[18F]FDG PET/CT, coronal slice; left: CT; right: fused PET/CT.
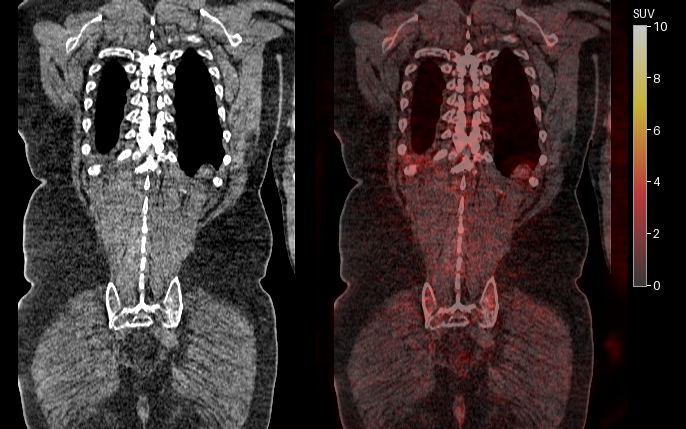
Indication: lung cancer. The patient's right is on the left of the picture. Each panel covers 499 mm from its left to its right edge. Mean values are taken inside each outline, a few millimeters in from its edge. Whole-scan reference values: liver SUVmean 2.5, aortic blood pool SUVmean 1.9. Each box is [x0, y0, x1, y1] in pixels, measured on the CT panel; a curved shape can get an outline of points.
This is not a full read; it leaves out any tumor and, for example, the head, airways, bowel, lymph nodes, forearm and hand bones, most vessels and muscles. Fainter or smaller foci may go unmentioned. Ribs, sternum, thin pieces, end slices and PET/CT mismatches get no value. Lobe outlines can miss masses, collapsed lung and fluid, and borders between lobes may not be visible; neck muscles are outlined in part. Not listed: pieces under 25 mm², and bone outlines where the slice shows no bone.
The plane lies in the back part of the trunk.
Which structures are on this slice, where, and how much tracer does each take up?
[{"structure": "left lower lobe", "location": "[173, 49, 223, 173]", "uptake": "SUVmean 0.5, well below the liver"}, {"structure": "right lower lobe", "location": "[94, 60, 128, 153]", "uptake": "SUVmean 0.7, well below the liver"}, {"structure": "spleen", "location": "[200, 167, 210, 179]"}, {"structure": "left deep back muscles", "location": "[146, 174, 196, 301] and [155, 13, 175, 51]", "uptake": "SUVmean 1.1"}, {"structure": "right deep back muscles", "location": "[93, 163, 142, 304] and [127, 17, 149, 50]", "uptake": "SUVmean 1.1"}, {"structure": "left gluteus maximus", "location": "[176, 288, 253, 428]", "uptake": "SUVmean 0.8"}, {"structure": "right gluteus maximus", "location": "[37, 285, 114, 424]", "uptake": "SUVmean 0.7"}, {"structure": "left ilium", "location": "[164, 275, 181, 325]", "uptake": "SUVmean 2.0"}, {"structure": "right ilium", "location": "[106, 283, 119, 316]", "uptake": "SUVmean 2.0"}, {"structure": "sacrum", "location": "[112, 292, 172, 329]", "uptake": "SUVmean 1.3"}, {"structure": "left scapula", "location": "outline 200,9 204,9 209,15 213,15 215,19 220,21 221,24 224,24 223,27 228,34 238,34 240,36 240,42 236,46 232,46 221,24 218,21 211,20 208,16 202,16", "uptake": "SUVmean 1.4"}, {"structure": "right scapula", "location": "outline 99,15 100,20 91,21 88,24 89,27 85,27 84,31 82,30 72,50 66,50 66,41 69,37 78,36 86,22 91,21", "uptake": "SUVmean 1.4"}, {"structure": "vertebrae (parts of 16 levels)", "location": "[151, 17, 154, 25] and [150, 30, 153, 38] and [149, 41, 158, 51] and [132, 51, 170, 68] and [136, 66, 148, 76] and [154, 66, 165, 78] and [157, 79, 162, 91] and [140, 81, 146, 91] and [139, 97, 147, 108] and [157, 97, 163, 108] and [136, 111, 148, 132] and [157, 112, 163, 126] and [136, 127, 165, 153] and [132, 152, 140, 160] and [157, 154, 165, 162] and [140, 155, 157, 171] and [135, 167, 138, 173] and [157, 170, 159, 175] and [144, 176, 149, 188] and [143, 197, 146, 213] and [141, 215, 146, 231] and [141, 236, 144, 252] and [141, 257, 144, 269] and [139, 274, 142, 287]", "uptake": "SUVmean 1.4"}, {"structure": "right ribs", "location": "[98, 49, 131, 57] and [125, 64, 135, 72] and [89, 66, 98, 74] and [130, 79, 139, 89] and [86, 82, 93, 93] and [131, 94, 139, 104] and [84, 99, 91, 110] and [127, 109, 138, 121] and [82, 118, 89, 132] and [126, 129, 134, 138] and [82, 144, 89, 154] and [118, 150, 130, 160] and [87, 167, 96, 175]"}, {"structure": "left ribs", "location": "[186, 36, 201, 42] and [171, 51, 181, 57] and [199, 51, 212, 59] and [166, 66, 173, 74] and [210, 67, 218, 78] and [163, 79, 171, 89] and [216, 86, 222, 98] and [163, 94, 170, 104] and [218, 107, 224, 121] and [165, 111, 171, 121] and [223, 131, 229, 141] and [166, 131, 173, 138] and [167, 152, 175, 162] and [224, 155, 229, 164] and [214, 178, 221, 186] and [183, 189, 185, 192]"}]